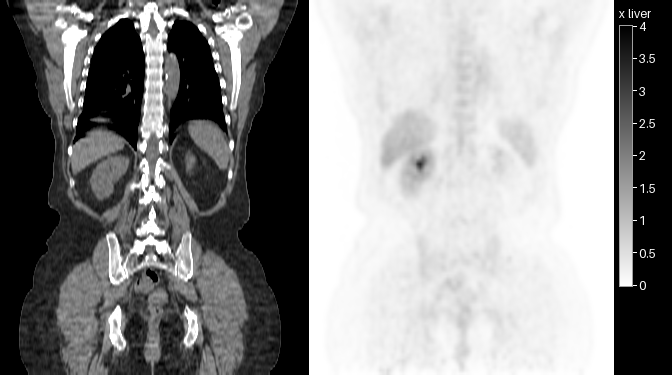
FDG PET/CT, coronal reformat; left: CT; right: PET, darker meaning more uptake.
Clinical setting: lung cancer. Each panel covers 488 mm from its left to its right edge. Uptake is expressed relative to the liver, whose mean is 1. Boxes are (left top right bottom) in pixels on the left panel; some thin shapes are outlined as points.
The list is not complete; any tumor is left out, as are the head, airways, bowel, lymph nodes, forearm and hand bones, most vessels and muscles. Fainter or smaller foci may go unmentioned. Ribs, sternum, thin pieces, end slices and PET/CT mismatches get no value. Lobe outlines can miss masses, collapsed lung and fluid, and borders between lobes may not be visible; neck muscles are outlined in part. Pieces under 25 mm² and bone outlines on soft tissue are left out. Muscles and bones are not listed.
The plane lies in the back part of the trunk.
Structures:
- Left kidney: (185 150 196 174)
- Right kidney: (91 156 128 199); mean uptake 1.3 times the liver's
- Liver: (71 109 123 174) and (78 106 82 118); mean uptake on this slice 1.0 times the whole liver's mean
- Left lower lobe: (167 34 226 140); mean uptake 0.3 times the liver's
- Right lower lobe: (75 53 144 149); mean uptake 0.3 times the liver's
- Left upper lobe: (170 19 210 49); mean uptake 0.2 times the liver's
- Right upper lobe: (91 19 142 65); mean uptake 0.3 times the liver's
- Spleen: (188 119 229 171); mean uptake 0.7 times the liver's
- Aorta: (165 53 180 99); mean uptake 0.7 times the liver's
Increased uptake in or close to the right kidney lies at (107 156 116 168); peak uptake 3.3 times the liver's mean.